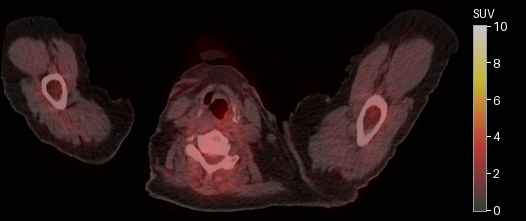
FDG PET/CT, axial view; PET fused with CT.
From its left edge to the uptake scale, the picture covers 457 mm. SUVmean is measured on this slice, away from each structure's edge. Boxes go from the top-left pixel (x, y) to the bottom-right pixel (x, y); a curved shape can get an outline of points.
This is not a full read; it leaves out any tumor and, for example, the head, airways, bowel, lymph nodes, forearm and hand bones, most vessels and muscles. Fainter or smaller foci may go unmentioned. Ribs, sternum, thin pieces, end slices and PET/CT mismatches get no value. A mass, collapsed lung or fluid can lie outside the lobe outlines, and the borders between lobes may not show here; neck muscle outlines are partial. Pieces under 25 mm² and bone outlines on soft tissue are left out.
Middle of the neck.
[{"structure": "left deep back muscles (part)", "location": "(215, 169) to (240, 188)", "uptake": "SUVmean about 1.9"}, {"structure": "right deep back muscles (part)", "location": "(177, 163) to (197, 180)", "uptake": "SUVmean about 1.5"}, {"structure": "left humerus", "location": "(357, 94) to (387, 145)", "uptake": "SUVmean about 1.7"}, {"structure": "right humerus", "location": "(41, 72) to (66, 108)", "uptake": "SUVmean about 1.5"}, {"structure": "cervical vertebrae (parts of two levels)", "location": "(198, 130) to (227, 151) and (198, 140) to (211, 151) and outline (189, 144) (199, 152) (209, 166) (214, 166) (224, 158) (234, 155) (237, 155) (237, 160) (231, 168) (220, 166) (209, 173) (199, 160) (186, 151) (186, 146) and (215, 146) to (228, 154)"}]